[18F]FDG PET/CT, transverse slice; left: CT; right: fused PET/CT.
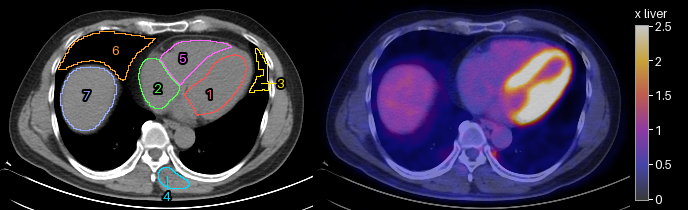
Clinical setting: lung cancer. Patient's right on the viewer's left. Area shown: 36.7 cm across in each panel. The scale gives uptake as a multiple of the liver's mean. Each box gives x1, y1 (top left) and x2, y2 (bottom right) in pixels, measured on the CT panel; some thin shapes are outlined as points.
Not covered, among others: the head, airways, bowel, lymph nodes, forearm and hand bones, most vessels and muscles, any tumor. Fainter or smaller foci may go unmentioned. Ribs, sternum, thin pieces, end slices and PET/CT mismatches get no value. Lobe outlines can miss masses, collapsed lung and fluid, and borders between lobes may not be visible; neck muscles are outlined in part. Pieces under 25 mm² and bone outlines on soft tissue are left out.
Lower chest and upper abdomen.
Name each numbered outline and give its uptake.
1: left ventricle, mean uptake 1.9 times the liver's
2: right atrium, mean uptake 0.7 times the liver's
3: left upper lobe
4: left deep back muscles, mean uptake 0.3 times the liver's
5: right ventricle, mean uptake 0.8 times the liver's
6: right middle lobe, mean uptake 0.3 times the liver's
7: liver, mean uptake on this slice 1.0 times the whole liver's mean
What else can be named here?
Left lower lobe: x1=181 y1=90 x2=268 y2=174 and x1=256 y1=70 x2=262 y2=75; mean uptake 0.3 times the liver's
Right lower lobe: outline 67,68 59,84 58,107 64,125 74,134 98,134 109,124 124,98 153,114 153,119 147,119 141,125 134,151 118,166 103,170 91,169 78,161 64,143 56,116 54,93 56,71; mean uptake 0.5 times the liver's
Myocardium: outline 232,47 245,52 252,62 253,72 249,85 237,104 224,116 212,121 200,120 197,116 216,112 237,92 246,75 246,61 235,53 223,56 184,93 182,84 208,57; peak over 2.5 x liver, where the scale ends
Left atrium: x1=171 y1=97 x2=195 y2=117
Aorta: x1=174 y1=126 x2=195 y2=148; mean uptake 0.7 times the liver's
Inferior vena cava: x1=153 y1=107 x2=166 y2=112
Right deep back muscles: x1=123 y1=165 x2=149 y2=187; mean uptake 0.4 times the liver's
Sternum: x1=149 y1=21 x2=187 y2=33
Vertebrae (parts of two levels): outline 147,124 157,124 164,129 167,138 165,145 162,144 162,135 159,128 156,126 149,127 145,135 145,140 141,140 142,131 and x1=145 y1=151 x2=149 y2=158 and x1=161 y1=154 x2=167 y2=158 and x1=143 y1=155 x2=166 y2=170
Right ribs: x1=65 y1=35 x2=77 y2=48 and x1=52 y1=59 x2=59 y2=73 and x1=49 y1=86 x2=53 y2=103 and x1=52 y1=115 x2=58 y2=139 and outline 137,143 142,149 141,155 130,170 118,176 90,177 70,161 71,159 92,172 110,172 130,159 136,152
Left ribs: x1=245 y1=35 x2=258 y2=45 and x1=265 y1=54 x2=273 y2=69 and x1=269 y1=81 x2=273 y2=97 and x1=260 y1=112 x2=267 y2=134 and outline 171,148 182,165 202,175 219,175 241,165 221,180 198,180 184,175 175,167 169,155